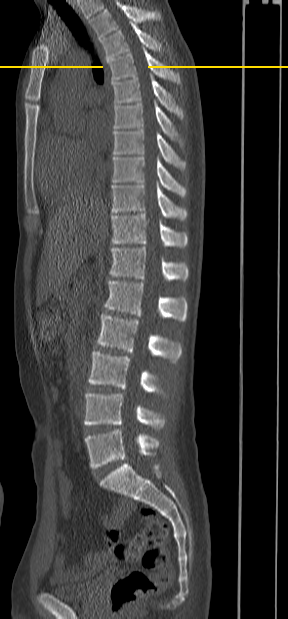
The yellow line on this side view shows where the following axial slice lies.
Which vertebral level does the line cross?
The line runs through the body of T5.
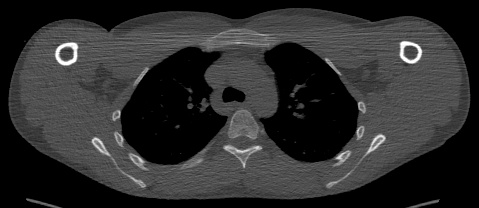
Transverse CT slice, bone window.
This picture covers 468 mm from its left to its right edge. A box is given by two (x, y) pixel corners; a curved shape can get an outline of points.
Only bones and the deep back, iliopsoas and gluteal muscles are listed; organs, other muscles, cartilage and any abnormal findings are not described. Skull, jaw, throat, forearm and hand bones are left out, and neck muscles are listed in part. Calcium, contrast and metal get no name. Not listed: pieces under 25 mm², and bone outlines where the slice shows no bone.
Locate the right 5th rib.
At (129, 154)-(145, 168).
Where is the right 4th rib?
At (114, 132)-(122, 145).
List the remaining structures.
Sternum: (208, 29)-(270, 47)
Right 6th rib: (182, 150)-(206, 169)
Right scapula: outline (94, 137) (102, 141) (119, 168) (141, 180) (145, 185) (143, 187) (138, 185) (122, 173) (108, 156) (98, 151) (91, 142)
Right 3rd rib: (112, 110)-(119, 119)
T5 vertebra: (228, 110)-(258, 138) and (223, 145)-(260, 166)
Left 3rd rib: (359, 102)-(365, 111)
Right humerus: (54, 42)-(78, 66)
Left scapula: outline (379, 133) (384, 135) (384, 141) (366, 155) (347, 176) (330, 187) (327, 186) (329, 182) (338, 180) (353, 168) (372, 139)
Left 2nd rib: (327, 59)-(339, 73)
Right deep back muscles: (203, 154)-(239, 179)
Left humerus: (399, 40)-(422, 64)
Right 2nd rib: (134, 68)-(147, 83)
Left deep back muscles: (248, 153)-(279, 181)
Left 5th rib: (335, 151)-(350, 164)
Left 4th rib: (357, 127)-(364, 138)